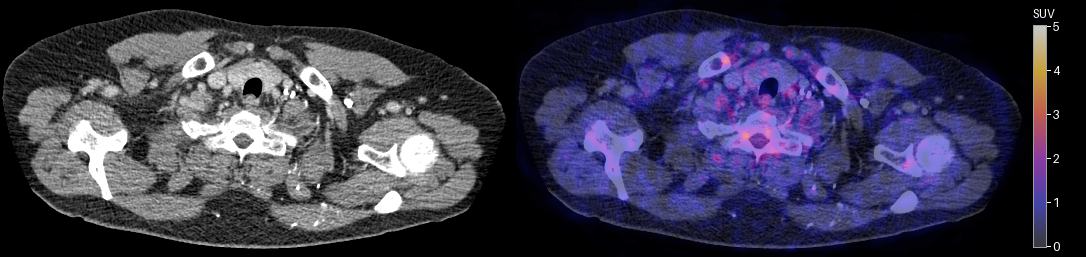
[18F]FDG PET/CT, transverse slice; CT on the left, PET fused with CT on the right.
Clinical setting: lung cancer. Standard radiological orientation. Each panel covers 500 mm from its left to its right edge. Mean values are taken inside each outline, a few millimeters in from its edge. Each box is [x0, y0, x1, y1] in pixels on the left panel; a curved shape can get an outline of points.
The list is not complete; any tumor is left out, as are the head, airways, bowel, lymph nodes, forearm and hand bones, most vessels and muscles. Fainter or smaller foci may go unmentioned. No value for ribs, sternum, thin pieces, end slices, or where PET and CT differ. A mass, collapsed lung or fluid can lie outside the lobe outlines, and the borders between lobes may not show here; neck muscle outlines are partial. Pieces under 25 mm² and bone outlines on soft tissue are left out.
Lower neck and top of the chest.
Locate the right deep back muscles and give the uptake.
At [203, 151, 233, 184]; SUVmean 0.9.
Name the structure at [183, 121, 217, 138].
Right rib.
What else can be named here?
Left humerus: [398, 133, 437, 175]; SUVmean 1.0
Right clavicle: [182, 52, 214, 78]; SUVmean 1.2
Left deep back muscles: [246, 154, 279, 188]; SUVmean 1.0
Left thyroid lobe: [253, 62, 281, 93]; SUVmean 1.0
Right thyroid lobe: [228, 63, 252, 89]; SUVmean 1.1
Left rib: [265, 125, 296, 144]
Left scapula: [358, 143, 407, 176] and [375, 190, 401, 212]; SUVmean 1.0
Left clavicle: [300, 67, 332, 105]; SUVmean 1.3
Vertebrae (parts of two levels): [231, 111, 259, 124] and [203, 123, 285, 158]; SUVmean 1.7
Right scapula: [67, 120, 126, 198]; SUVmean 1.1